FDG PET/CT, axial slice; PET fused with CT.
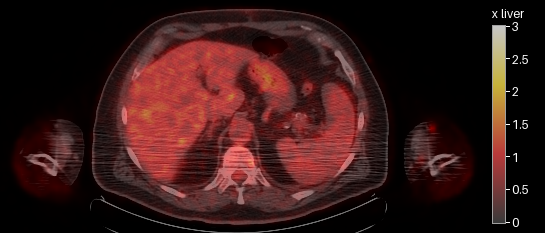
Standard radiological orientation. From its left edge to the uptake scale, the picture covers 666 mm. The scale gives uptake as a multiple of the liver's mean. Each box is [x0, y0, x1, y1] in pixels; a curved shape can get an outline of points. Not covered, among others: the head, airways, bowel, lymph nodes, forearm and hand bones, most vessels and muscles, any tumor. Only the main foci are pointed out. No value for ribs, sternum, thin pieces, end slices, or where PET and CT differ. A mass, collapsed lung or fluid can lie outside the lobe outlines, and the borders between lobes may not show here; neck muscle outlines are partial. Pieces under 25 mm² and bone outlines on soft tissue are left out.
Abdomen.
[{"structure": "right adrenal gland", "location": "[201, 123, 219, 139]"}, {"structure": "liver", "location": "[128, 40, 258, 179]", "uptake": "here 1.0 times the whole liver's mean"}, {"structure": "spleen", "location": "[276, 83, 353, 183]", "uptake": "mean uptake 0.8 times the liver's"}, {"structure": "stomach", "location": "[249, 59, 295, 113]", "uptake": "mean uptake 1.0 times the liver's"}, {"structure": "aorta", "location": "[228, 120, 249, 140]", "uptake": "mean uptake 0.7 times the liver's"}, {"structure": "inferior vena cava", "location": "[208, 111, 223, 120]"}, {"structure": "portal and splenic vein", "location": "[293, 121, 302, 138] and [305, 124, 315, 128]"}, {"structure": "left deep back muscles", "location": "[244, 189, 288, 209]", "uptake": "mean uptake 0.3 times the liver's"}, {"structure": "right deep back muscles", "location": "[188, 190, 235, 208]", "uptake": "mean uptake 0.3 times the liver's"}, {"structure": "left humerus", "location": "[434, 155, 449, 159] and [443, 161, 453, 164] and [431, 171, 435, 174]"}, {"structure": "right humerus", "location": "[35, 154, 57, 164] and [48, 170, 55, 175] and [34, 162, 44, 165]"}, {"structure": "vertebrae (parts of two levels)", "location": "[218, 147, 256, 192] and [237, 188, 243, 203]", "uptake": "mean uptake 1.0 times the liver's"}, {"structure": "right ribs", "location": "[132, 69, 138, 78] and [122, 107, 125, 123] and [127, 147, 140, 168] and [203, 170, 222, 189] and [161, 185, 184, 197]"}, {"structure": "left ribs", "location": "[346, 73, 354, 83] and [358, 112, 363, 129] and [337, 153, 354, 174] and [255, 169, 270, 185] and [292, 191, 313, 199]"}]